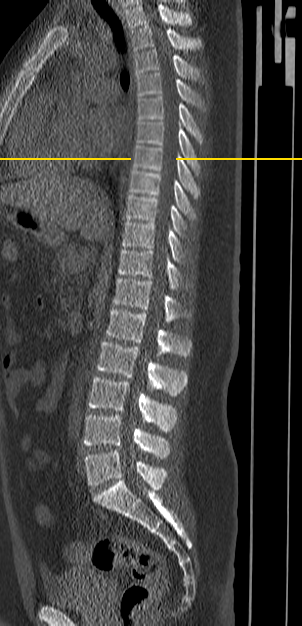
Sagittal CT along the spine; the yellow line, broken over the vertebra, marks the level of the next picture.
The slice is at T7.
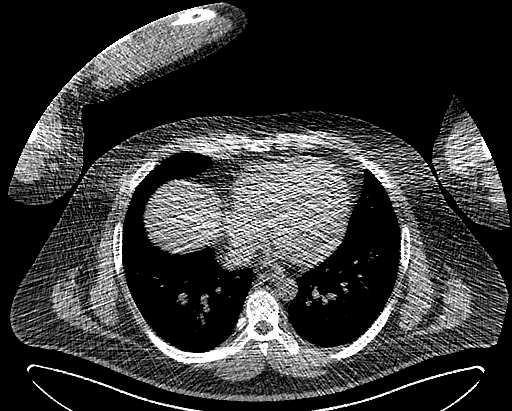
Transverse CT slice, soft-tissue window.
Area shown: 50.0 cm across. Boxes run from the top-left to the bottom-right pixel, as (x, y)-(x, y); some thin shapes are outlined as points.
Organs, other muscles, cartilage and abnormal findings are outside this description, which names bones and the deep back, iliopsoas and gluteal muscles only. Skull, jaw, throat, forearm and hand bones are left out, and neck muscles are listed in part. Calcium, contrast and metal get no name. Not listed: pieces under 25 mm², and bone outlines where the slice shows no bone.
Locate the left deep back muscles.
At (269, 343)-(310, 370).
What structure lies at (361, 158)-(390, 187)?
Left 5th rib.
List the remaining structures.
Left 6th rib: (401, 228)-(410, 270)
Right 6th rib: (114, 224)-(120, 273)
Right 5th rib: (131, 164)-(147, 185)
Left 7th rib: outline (389, 308) (382, 327) (365, 345) (348, 356) (332, 356) (359, 340)
Right deep back muscles: (221, 343)-(260, 371)
Right 7th rib: outline (151, 335) (167, 346) (189, 354) (214, 351) (236, 337) (229, 353) (223, 357) (184, 362) (164, 353) and (238, 319)-(245, 329)
Part of T6: (260, 343)-(267, 354)
Sternum: (247, 140)-(269, 150)
Left humerus: (483, 147)-(489, 157)
T7 vertebra: outline (255, 292) (268, 294) (276, 301) (277, 328) (293, 338) (296, 351) (289, 351) (276, 337) (251, 337) (239, 350) (231, 353) (235, 340) (249, 325) (246, 309)
Right humerus: (29, 130)-(36, 141)